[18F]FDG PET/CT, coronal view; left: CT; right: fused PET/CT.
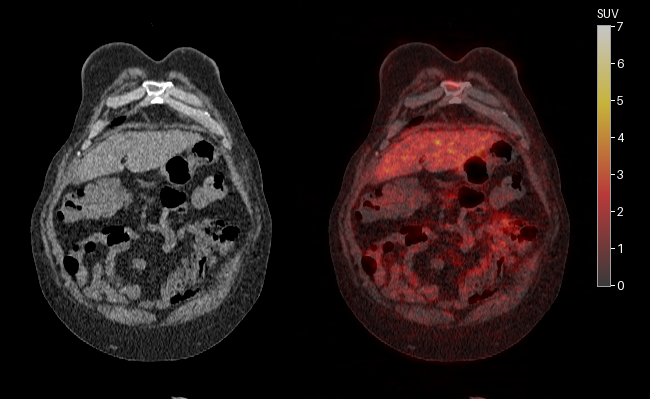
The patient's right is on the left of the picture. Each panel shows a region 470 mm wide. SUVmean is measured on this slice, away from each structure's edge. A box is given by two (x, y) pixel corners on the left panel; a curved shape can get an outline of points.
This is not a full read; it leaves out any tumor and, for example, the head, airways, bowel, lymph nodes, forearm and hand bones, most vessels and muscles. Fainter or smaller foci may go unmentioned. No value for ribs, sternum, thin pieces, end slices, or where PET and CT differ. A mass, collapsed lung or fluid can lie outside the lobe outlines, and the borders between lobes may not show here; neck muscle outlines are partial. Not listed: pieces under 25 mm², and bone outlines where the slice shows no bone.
The plane lies in the front part of the trunk.
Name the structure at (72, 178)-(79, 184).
Gallbladder.
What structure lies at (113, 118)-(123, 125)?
Right middle lobe.
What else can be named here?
Sternum: (143, 81)-(166, 104)
Liver: (72, 131)-(201, 181); SUVmean 2.3
Stomach: (158, 140)-(218, 184); SUVmean 0.6, well below the liver